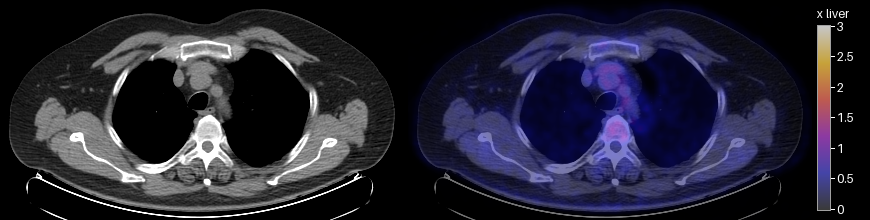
18F-FDG PET/CT, axial slice; CT on the left, PET fused with CT on the right.
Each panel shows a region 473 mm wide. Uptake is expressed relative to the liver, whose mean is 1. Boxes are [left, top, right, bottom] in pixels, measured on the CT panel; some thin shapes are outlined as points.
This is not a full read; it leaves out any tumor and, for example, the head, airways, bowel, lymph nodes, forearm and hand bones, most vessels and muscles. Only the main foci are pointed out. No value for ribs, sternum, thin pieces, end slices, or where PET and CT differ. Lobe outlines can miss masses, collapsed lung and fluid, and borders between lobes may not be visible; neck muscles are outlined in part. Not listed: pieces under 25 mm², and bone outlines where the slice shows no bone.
Chest.
Left lower lobe [226, 132, 287, 167]: mean uptake 0.3 times the liver's. Left upper lobe [225, 51, 308, 150]: mean uptake 0.2 times the liver's. Right upper lobe [113, 60, 196, 161]: mean uptake 0.3 times the liver's. The left deep back muscles are at [210, 160, 232, 181], mean uptake 0.4 times the liver's. Right deep back muscles [176, 160, 202, 183]: mean uptake 0.4 times the liver's. The left scapula is at outline 327,138 335,139 334,145 324,147 319,156 309,164 283,174 274,184 270,183 270,181 284,172 313,160 317,156 323,141. Right scapula at outline 78,132 82,134 85,147 91,154 124,172 140,175 143,180 124,181 118,170 88,154 80,141 70,139 73,133. Sternum: [180, 40, 231, 59]. Vertebrae (parts of two levels): [203, 116, 216, 122] and [182, 120, 231, 167]. The right ribs are at [114, 71, 126, 94] and [109, 127, 120, 147] and outline 190,137 194,143 180,160 166,169 151,173 139,168 140,165 157,165 168,161. Left ribs: [275, 54, 294, 74] and [310, 91, 316, 111] and [286, 134, 308, 163] and [221, 137, 230, 151].